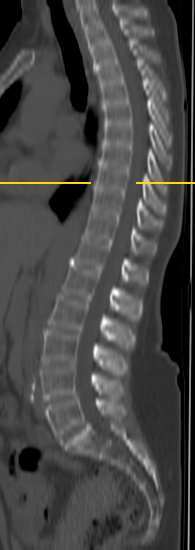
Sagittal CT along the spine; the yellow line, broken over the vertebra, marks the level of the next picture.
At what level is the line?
The slice is at T9.
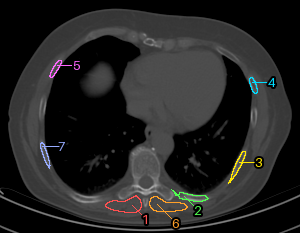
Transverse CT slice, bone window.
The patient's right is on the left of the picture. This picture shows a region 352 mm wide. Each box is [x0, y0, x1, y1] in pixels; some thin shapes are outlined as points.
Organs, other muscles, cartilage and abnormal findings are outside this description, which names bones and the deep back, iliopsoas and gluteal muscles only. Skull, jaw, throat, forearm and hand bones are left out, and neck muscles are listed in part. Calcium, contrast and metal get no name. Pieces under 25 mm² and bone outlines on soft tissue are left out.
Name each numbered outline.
1: right deep back muscles
2: left 9th rib
3: left 8th rib
4: left 6th rib
5: right 6th rib
6: left deep back muscles
7: right 8th rib
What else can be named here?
Part of T8: [143, 198, 147, 206]
T9 vertebra: [118, 148, 172, 200]
Left 5th rib: [218, 48, 239, 63]
Left 7th rib: [250, 109, 256, 127]
Right 7th rib: [39, 98, 45, 120]
Right 9th rib: [72, 193, 106, 202]
Sternum: [144, 37, 163, 47]